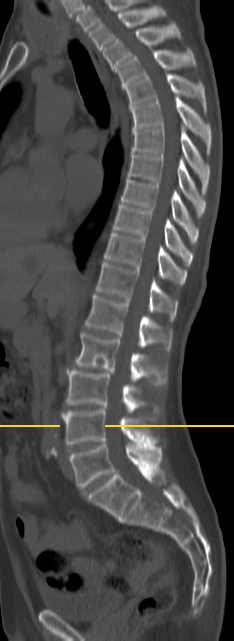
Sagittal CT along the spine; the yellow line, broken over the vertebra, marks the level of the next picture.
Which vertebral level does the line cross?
The slice is at L4.
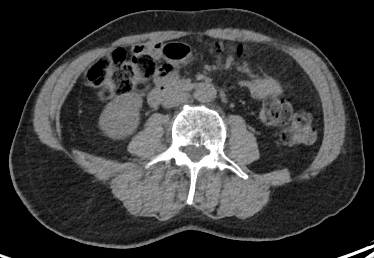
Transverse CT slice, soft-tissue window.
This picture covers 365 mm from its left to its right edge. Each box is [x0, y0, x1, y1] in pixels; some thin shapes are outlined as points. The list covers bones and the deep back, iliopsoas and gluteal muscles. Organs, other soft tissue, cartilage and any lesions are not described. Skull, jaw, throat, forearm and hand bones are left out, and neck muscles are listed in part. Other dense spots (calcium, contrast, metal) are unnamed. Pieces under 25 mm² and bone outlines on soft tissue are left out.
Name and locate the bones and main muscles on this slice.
L4 at outline 186,106 203,107 220,117 225,128 222,152 246,175 242,177 228,167 201,166 196,173 191,203 187,202 191,184 187,164 177,164 171,158 146,165 172,145 174,121. Left paraspinal muscles at [199, 175, 265, 216]. Right paraspinal muscles at [114, 168, 186, 216]. The left psoas muscle is at [229, 117, 256, 165]. Right psoas muscle: [128, 114, 165, 156].